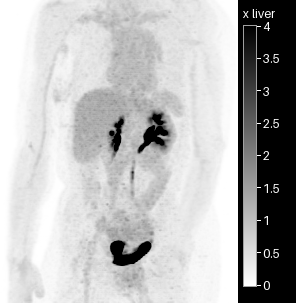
MIP of an FDG PET scan, left anterior oblique view, rotated 35°, shoulders to thighs, in inverted gray scale.
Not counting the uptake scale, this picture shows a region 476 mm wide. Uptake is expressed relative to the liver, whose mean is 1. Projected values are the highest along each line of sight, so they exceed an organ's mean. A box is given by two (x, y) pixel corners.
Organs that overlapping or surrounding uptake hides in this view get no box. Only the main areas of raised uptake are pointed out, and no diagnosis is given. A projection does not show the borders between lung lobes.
From top to bottom:
- Heart: (102, 52)-(162, 95); peak uptake 1.5 times the liver's mean
- Liver: (72, 83)-(143, 165); projected value about 1.2 x the liver's mean
- Spleen: (148, 85)-(185, 116); projected value about 0.9 x the liver's mean
- Left kidney: (140, 100)-(178, 154); peak above 4 times the liver's mean, the top of the scale
- Right kidney: (104, 107)-(127, 155); peak above 4 times the liver's mean, the top of the scale
- Urinary bladder: (106, 241)-(152, 266); peak above 4 times the liver's mean, the top of the scale
There is also increased uptake at (109, 239)-(127, 252) and (144, 239)-(152, 246) on this projection (highest among them: peak above 4 times the liver's mean, the top of the scale).